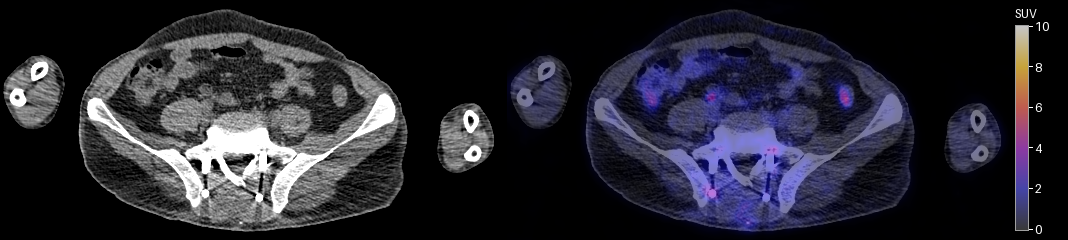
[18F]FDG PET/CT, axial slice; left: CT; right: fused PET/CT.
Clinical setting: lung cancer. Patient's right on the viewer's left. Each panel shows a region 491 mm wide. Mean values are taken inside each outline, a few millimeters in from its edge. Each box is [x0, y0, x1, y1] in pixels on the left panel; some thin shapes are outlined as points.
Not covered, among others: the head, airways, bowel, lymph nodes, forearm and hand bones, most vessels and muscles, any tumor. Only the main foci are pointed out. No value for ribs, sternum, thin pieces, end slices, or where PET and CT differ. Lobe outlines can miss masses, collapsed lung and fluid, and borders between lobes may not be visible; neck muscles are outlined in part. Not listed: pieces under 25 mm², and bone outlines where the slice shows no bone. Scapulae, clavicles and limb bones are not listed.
The slice passes through the pelvis.
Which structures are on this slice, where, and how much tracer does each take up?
[{"structure": "left iliac artery", "location": "[269, 111, 277, 120]"}, {"structure": "right iliac artery", "location": "[201, 98, 213, 110]"}, {"structure": "left iliac vein", "location": "[254, 111, 271, 125]"}, {"structure": "right iliac vein", "location": "[201, 109, 213, 123]"}, {"structure": "left paraspinal muscles", "location": "[240, 200, 268, 217]", "uptake": "mean SUV 1.0"}, {"structure": "right paraspinal muscles", "location": "[204, 177, 236, 217]", "uptake": "mean SUV 1.4"}, {"structure": "left gluteus maximus", "location": "[297, 192, 331, 207]"}, {"structure": "right gluteus maximus", "location": "[167, 192, 176, 197]"}, {"structure": "left gluteus medius", "location": "outline 383,126 393,129 388,142 358,163 334,187 319,194 295,193 298,181 317,164", "uptake": "mean SUV 0.6"}, {"structure": "right gluteus medius", "location": "outline 98,124 162,161 179,177 182,185 179,188 167,185 130,157 115,150 98,133", "uptake": "mean SUV 0.5"}, {"structure": "left iliacus muscle", "location": "outline 366,103 371,103 370,111 356,130 316,150 301,148 304,138 333,131", "uptake": "mean SUV 0.5"}, {"structure": "left psoas muscle", "location": "[275, 106, 310, 134]", "uptake": "mean SUV 0.7"}, {"structure": "right psoas muscle", "location": "[163, 98, 200, 131]", "uptake": "mean SUV 0.8"}, {"structure": "right iliacus muscle", "location": "outline 120,117 130,120 143,131 173,138 176,143 168,146 152,145 127,130", "uptake": "mean SUV 0.4"}, {"structure": "left pelvic bone", "location": "outline 384,93 395,108 392,121 351,139 307,168 292,183 284,207 280,211 273,210 272,188 279,172 298,154 323,154 355,133", "uptake": "mean SUV 1.4"}, {"structure": "right pelvic bone", "location": "outline 93,97 102,100 115,121 132,136 156,149 174,149 188,162 203,191 195,207 186,198 183,180 168,162 103,122 90,118 87,103", "uptake": "mean SUV 1.4"}, {"structure": "sacrum", "location": "[186, 125, 295, 182]", "uptake": "mean SUV 1.9"}]